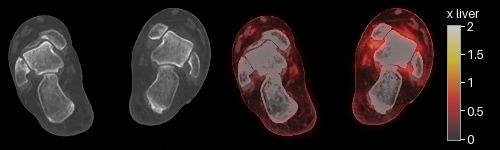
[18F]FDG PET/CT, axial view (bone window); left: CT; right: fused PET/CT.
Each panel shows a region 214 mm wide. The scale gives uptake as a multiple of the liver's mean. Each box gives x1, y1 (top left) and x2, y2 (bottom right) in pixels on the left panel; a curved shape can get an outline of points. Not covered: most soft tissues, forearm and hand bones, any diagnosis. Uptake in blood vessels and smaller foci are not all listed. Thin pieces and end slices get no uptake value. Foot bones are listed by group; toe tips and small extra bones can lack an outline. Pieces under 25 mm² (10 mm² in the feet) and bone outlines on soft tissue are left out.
The slice passes through the ankles or feet.
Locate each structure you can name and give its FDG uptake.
| Structure | Location | Uptake |
|---|---|---|
| left fibula | x1=187 y1=52 x2=200 y2=77 | - |
| right fibula | x1=15 y1=57 x2=31 y2=85 | mean uptake 0.1 times the liver's |
| left tibia | x1=149 y1=24 x2=171 y2=40 | - |
| right tibia | x1=35 y1=31 x2=65 y2=51 | mean uptake 0.1 times the liver's |
| left tarsal bones | x1=146 y1=29 x2=194 y2=113 | mean uptake 0.1 times the liver's |
| right tarsal bones | x1=21 y1=40 x2=74 y2=122 | mean uptake 0.1 times the liver's |
Focal uptake in the left ankle or foot, next to the left tarsal bones, at x1=146 y1=44 x2=157 y2=47: peak uptake 1.0 times the liver's mean. A blood vessel, other physiologic uptake, inflammation or a lesion can look like this.